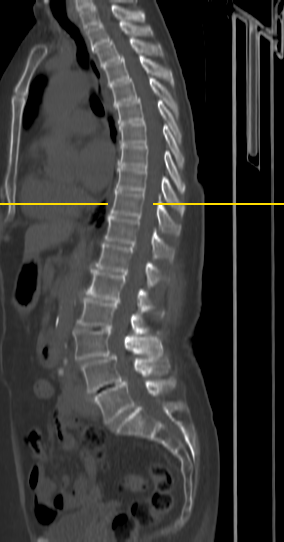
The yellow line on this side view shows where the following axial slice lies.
Level: T10.
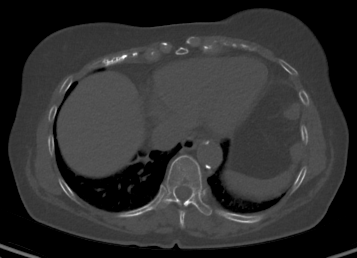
CT, axial slice, bone window.
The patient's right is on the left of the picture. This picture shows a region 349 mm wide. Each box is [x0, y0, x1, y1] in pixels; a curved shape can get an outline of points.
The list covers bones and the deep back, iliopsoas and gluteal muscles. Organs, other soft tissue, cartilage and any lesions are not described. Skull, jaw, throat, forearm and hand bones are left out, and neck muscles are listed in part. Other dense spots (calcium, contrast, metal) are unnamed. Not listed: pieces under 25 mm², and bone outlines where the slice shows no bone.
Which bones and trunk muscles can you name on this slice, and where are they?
The part of T9 is at [179, 210, 185, 223]. T10 vertebra at [163, 156, 211, 214]. The left 6th rib is at [281, 61, 297, 75]. Left 7th rib at [299, 91, 308, 105]. Left 8th rib at [301, 126, 307, 143]. Left 9th rib: [290, 168, 305, 194]. The left 10th rib is at [212, 209, 260, 222] and [202, 189, 206, 200]. Right 5th rib: [94, 59, 108, 66]. Right 6th rib at [59, 78, 70, 93]. Right 7th rib at [49, 107, 55, 121]. Right 8th rib: [48, 136, 53, 156]. Right 9th rib: [59, 180, 79, 204]. Right 10th rib at [121, 185, 165, 215]. The sternum is at [175, 47, 187, 54]. The left deep back muscles are at [186, 210, 229, 234]. The right deep back muscles are at [130, 207, 177, 229].